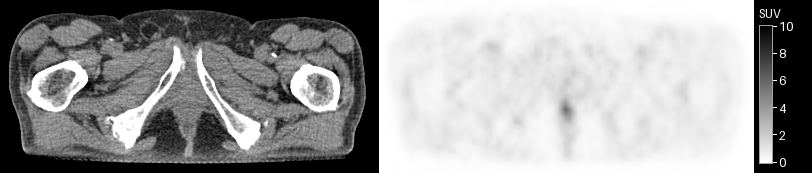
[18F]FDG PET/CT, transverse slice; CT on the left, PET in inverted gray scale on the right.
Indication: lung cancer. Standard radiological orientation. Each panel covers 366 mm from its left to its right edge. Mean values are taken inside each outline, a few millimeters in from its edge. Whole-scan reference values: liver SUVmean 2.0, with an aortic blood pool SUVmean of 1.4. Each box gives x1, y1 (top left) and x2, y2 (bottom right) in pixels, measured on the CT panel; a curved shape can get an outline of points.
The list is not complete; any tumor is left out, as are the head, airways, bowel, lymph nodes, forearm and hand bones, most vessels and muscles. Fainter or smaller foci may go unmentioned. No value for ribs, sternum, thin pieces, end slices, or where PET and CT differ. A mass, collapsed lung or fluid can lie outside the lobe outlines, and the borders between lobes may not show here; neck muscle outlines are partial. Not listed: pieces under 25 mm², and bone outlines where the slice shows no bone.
Pelvis.
On this slice:
- Left gluteus maximus: x1=266 y1=117 x2=338 y2=150; SUVmean 0.8
- Right gluteus maximus: x1=33 y1=113 x2=109 y2=147 and x1=142 y1=142 x2=152 y2=150; SUVmean 0.9
- Left iliopsoas: x1=278 y1=57 x2=300 y2=73; SUVmean 0.9
- Right iliopsoas: x1=75 y1=49 x2=97 y2=65; SUVmean 0.9
- Left ischium and pubic bone: outline 199,49 201,64 214,82 220,98 236,113 258,123 260,133 248,149 242,149 229,132 199,79 195,67; SUVmean 0.9
- Right ischium and pubic bone: outline 175,46 183,62 165,93 149,109 134,142 127,147 113,135 110,117 137,108 155,92 159,80 173,62; SUVmean 0.8
- Left femur: x1=290 y1=64 x2=339 y2=112; SUVmean 0.8
- Right femur: x1=28 y1=60 x2=87 y2=111; SUVmean 0.6
Further areas of uptake in the abdomen or pelvis: x1=183 y1=103 x2=191 y2=115; peak SUV 5.9 in this picture.